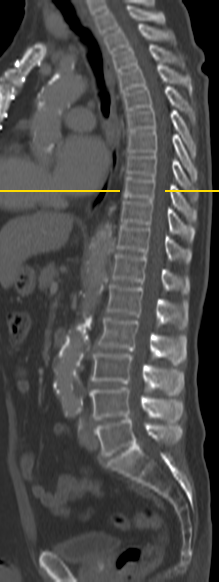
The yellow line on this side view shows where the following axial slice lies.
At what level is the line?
The line crosses the T9 vertebral body.
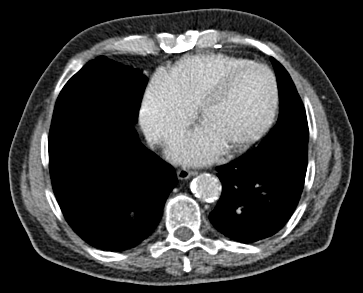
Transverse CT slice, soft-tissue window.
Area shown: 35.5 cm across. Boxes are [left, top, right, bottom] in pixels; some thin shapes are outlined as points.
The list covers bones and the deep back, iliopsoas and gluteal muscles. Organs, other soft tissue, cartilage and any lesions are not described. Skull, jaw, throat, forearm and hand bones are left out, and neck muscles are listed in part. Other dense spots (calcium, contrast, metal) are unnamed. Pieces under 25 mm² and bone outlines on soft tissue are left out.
Part of T8: [184, 258, 189, 270]. T9 vertebra: [151, 196, 216, 257]. Left 6th rib at [305, 99, 315, 140]. Left 7th rib: [305, 162, 313, 189]. The left 8th rib is at [281, 205, 304, 238]. Left 9th rib: [216, 241, 256, 252]. Right 6th rib at [54, 65, 79, 93]. Right 7th rib: [42, 134, 47, 166]. Right 8th rib: [47, 191, 61, 220]. Right 9th rib: [88, 250, 126, 260]. The sternum is at [167, 35, 193, 51]. Left deep back muscles at [191, 250, 235, 269]. Right deep back muscles: [134, 251, 181, 270].